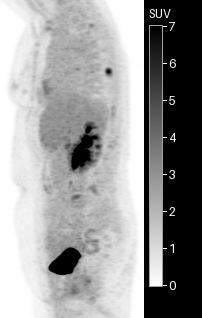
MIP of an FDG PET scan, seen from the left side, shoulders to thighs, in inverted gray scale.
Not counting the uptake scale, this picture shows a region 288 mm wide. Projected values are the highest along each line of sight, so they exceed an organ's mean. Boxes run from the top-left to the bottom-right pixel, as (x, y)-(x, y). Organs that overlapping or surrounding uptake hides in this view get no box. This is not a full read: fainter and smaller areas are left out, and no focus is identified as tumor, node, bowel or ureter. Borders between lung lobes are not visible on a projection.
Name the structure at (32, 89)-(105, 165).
Liver, projected value about SUV 2.9.
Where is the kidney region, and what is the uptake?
At (60, 117)-(102, 186); peak over SUV 7, where the scale ends.
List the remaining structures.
Urinary bladder: (46, 245)-(81, 276); peak over SUV 7, where the scale ends
There is a focus of increased uptake at the level of the chest (peak SUV 6.9 in this picture), at (104, 67)-(111, 76).
There is also increased uptake at (63, 143)-(71, 149) on this projection (peak SUV 5.0 in this picture).